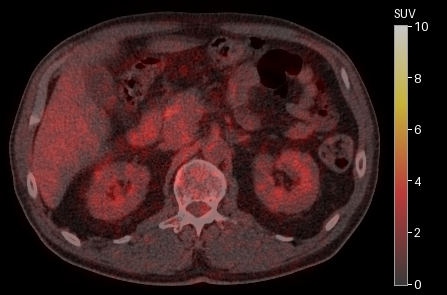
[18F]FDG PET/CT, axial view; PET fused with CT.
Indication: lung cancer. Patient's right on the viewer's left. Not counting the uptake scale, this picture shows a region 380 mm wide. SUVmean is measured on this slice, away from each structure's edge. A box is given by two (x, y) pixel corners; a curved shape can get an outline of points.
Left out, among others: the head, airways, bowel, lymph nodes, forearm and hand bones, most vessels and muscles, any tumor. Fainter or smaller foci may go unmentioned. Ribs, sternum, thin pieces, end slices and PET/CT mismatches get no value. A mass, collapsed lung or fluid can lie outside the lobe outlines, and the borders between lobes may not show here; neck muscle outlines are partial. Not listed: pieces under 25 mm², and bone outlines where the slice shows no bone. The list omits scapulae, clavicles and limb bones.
Abdominal level.
Left adrenal gland: (230, 129)-(249, 142). Gallbladder, (82, 63)-(117, 108), SUVmean about 1.1. The left kidney is at (255, 149)-(318, 213), SUVmean about 2.2. The right kidney is at (87, 162)-(149, 219), SUVmean about 2.0. Liver, (33, 41)-(117, 207) and (150, 38)-(197, 51), SUVmean about 1.9. Pancreas (162, 89)-(203, 134): SUVmean about 2.1. Aorta (202, 137)-(226, 161): SUVmean about 2.0. Inferior vena cava (164, 132)-(189, 148): SUVmean about 2.4. Left deep back muscles, (204, 225)-(289, 268), SUVmean about 0.7. Right deep back muscles, (105, 228)-(192, 270), SUVmean about 0.7. The left psoas is at (227, 185)-(234, 208). Right psoas: (165, 192)-(172, 210). Vertebra (159, 160)-(226, 234): SUVmean about 2.0. Right ribs at (30, 114)-(38, 124) and (27, 172)-(35, 196) and (62, 231)-(78, 244) and (113, 235)-(129, 242). Left ribs at (355, 149)-(368, 176) and (327, 214)-(338, 228) and (276, 235)-(292, 241).